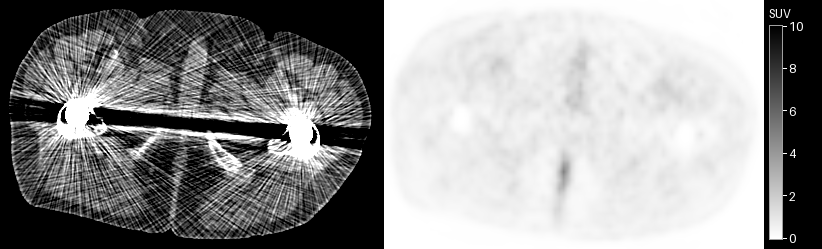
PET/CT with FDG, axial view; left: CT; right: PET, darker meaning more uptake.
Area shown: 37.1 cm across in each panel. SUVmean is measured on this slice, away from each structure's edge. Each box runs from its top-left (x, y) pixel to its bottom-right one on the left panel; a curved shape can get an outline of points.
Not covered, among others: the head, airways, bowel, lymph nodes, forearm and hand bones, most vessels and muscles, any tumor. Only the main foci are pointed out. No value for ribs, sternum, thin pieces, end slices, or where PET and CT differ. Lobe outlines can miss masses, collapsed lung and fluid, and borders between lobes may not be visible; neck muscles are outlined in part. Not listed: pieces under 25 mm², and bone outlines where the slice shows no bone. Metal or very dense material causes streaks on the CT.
Pelvis.
On this slice:
- Left gluteus maximus: (200, 183) to (293, 226); SUVmean 0.6
- Right gluteus maximus: (51, 155) to (140, 213); SUVmean 0.7
- Left inferior pubic (ischiopubic) ramus and ischium: outline (206, 132) (219, 133) (216, 140) (220, 148) (239, 161) (236, 171) (226, 169) (215, 160) (208, 140) (201, 134); SUVmean 0.8
- Right inferior pubic (ischiopubic) ramus and ischium: (134, 129) to (160, 154)
- Left femur: (270, 114) to (320, 161); SUVmean 0.2
- Right femur: (56, 96) to (98, 139); SUVmean 0.3